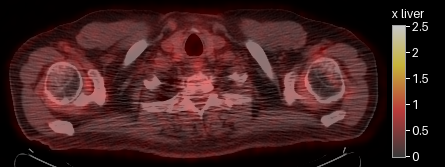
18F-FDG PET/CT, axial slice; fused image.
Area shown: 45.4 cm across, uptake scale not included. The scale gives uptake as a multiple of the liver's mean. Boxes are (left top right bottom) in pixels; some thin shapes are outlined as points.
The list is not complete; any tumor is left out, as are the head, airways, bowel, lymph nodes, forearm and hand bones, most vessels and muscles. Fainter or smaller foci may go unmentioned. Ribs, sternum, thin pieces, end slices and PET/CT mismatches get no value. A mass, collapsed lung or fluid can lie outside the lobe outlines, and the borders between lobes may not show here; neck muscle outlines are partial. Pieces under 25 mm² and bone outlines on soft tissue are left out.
Lower neck and top of the chest.
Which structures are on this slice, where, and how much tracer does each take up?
Anatomy and uptake:
Left thyroid lobe: (205 36 213 55)
Right thyroid lobe: (171 34 183 57)
Left deep back muscles: (207 108 228 131); mean uptake 0.3 times the liver's
Right deep back muscles: (171 111 196 134); mean uptake 0.4 times the liver's
Left clavicle: outline 249,42 254,43 262,50 273,72 273,78 268,77 264,72 249,49 247,45
Right clavicle: (124 41 145 65)
Left humerus: (304 58 344 103); mean uptake 0.2 times the liver's
Right humerus: (43 63 82 105); mean uptake 0.3 times the liver's
Left scapula: (283 73 309 103) and (322 110 344 125)
Right scapula: (71 72 105 105) and (49 119 72 133); mean uptake 0.4 times the liver's
Vertebrae (parts of two levels): (184 74 212 94) and (206 95 231 109) and (170 96 198 112) and (197 105 207 117); mean uptake 0.6 times the liver's
Right ribs: (144 77 160 89) and (142 93 180 111)
Left ribs: (229 73 246 83) and (223 94 249 103)